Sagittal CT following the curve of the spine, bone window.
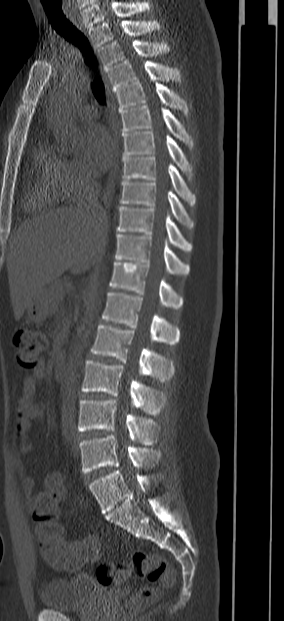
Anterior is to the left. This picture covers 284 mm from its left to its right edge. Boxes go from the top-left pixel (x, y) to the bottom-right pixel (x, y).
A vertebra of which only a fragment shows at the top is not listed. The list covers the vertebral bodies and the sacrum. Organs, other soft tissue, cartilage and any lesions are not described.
Vertebral bodies, top to bottom:
T1: (82, 5) to (101, 24)
T2: (89, 25) to (111, 44)
T3: (99, 44) to (123, 65)
T4: (107, 62) to (134, 85)
T5: (116, 82) to (143, 106)
T6: (121, 108) to (150, 130)
T7: (124, 132) to (153, 154)
T8: (124, 157) to (155, 177)
T9: (121, 183) to (155, 204)
T10: (119, 209) to (153, 231)
T11: (117, 237) to (150, 261)
T12: (111, 262) to (147, 290)
L1: (103, 293) to (140, 325)
L2: (93, 326) to (133, 360)
L3: (82, 361) to (121, 394)
L4: (78, 401) to (116, 430)
L5: (80, 436) to (117, 470)
Sacrum and coccyx: (90, 471) to (194, 611)